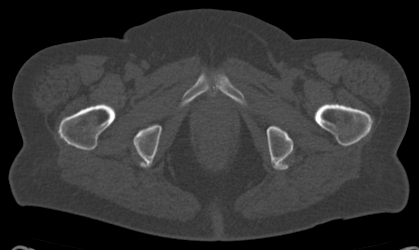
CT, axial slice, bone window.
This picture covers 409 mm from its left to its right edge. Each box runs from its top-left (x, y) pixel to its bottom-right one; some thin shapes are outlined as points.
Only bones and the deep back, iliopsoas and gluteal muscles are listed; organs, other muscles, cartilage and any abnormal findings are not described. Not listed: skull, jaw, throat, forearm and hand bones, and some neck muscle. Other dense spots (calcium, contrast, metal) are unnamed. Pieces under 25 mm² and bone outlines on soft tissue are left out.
The slice passes through the pelvis.
[{"structure": "left ischium", "location": "(266, 125) to (293, 168)"}, {"structure": "left pubic bone", "location": "(214, 72) to (246, 107)"}, {"structure": "right ischium", "location": "(134, 125) to (162, 167)"}, {"structure": "right pubic bone", "location": "(180, 72) to (211, 107)"}, {"structure": "left femur", "location": "(314, 103) to (372, 146)"}, {"structure": "right femur", "location": "(58, 103) to (115, 150)"}, {"structure": "left gluteus maximus", "location": "(238, 149) to (357, 218)"}, {"structure": "right gluteus maximus", "location": "(61, 149) to (194, 218)"}, {"structure": "left iliopsoas", "location": "(304, 79) to (331, 101)"}, {"structure": "right iliopsoas", "location": "(94, 74) to (122, 101)"}]